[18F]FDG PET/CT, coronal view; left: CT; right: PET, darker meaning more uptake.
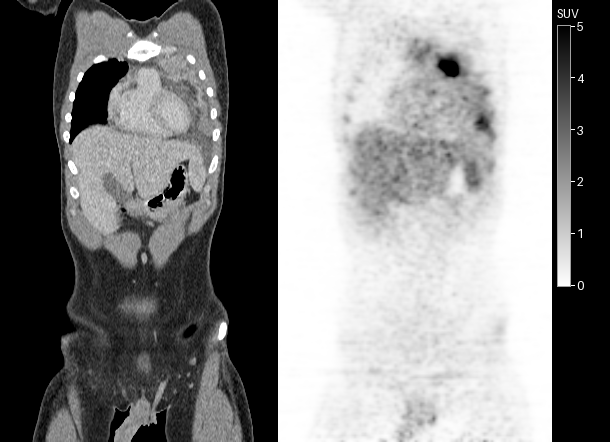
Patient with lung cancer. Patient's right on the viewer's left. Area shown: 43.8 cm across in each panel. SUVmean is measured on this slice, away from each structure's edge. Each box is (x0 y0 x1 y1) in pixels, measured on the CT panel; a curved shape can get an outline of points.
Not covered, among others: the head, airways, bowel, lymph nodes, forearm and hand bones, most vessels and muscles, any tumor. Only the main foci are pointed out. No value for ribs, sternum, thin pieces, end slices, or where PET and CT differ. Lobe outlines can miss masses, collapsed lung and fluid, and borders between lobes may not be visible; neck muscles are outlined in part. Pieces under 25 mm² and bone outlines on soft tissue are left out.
The plane lies in the front part of the trunk.
Structures:
- Gallbladder: (102 172 119 196); mean SUV 2.2
- Liver: (72 125 197 233); mean SUV 2.0
- Lower lobe of the right lung: (69 129 78 139)
- Middle lobe of the right lung: (71 82 113 130); mean SUV 0.4
- Upper lobe of the right lung: (81 58 127 83); mean SUV 0.4
- Spleen: (189 155 205 190); mean SUV 2.7
- Stomach with its contents: (132 163 188 216); mean SUV 0.8
- Heart muscle: (151 90 191 134); mean SUV 1.3
- Right atrium: (109 86 119 109)
- Left ventricle: (163 99 188 130); mean SUV 1.5
- Right ventricle: (116 71 170 138); mean SUV 1.5
- Pulmonary artery: (149 71 153 72)
- Left iliac bone: (218 322 226 338)
- Sternum: (128 39 159 61)
- Right ribs: (93 56 104 63) and (78 73 82 81) and (69 92 73 100) and (65 114 70 121) and (63 131 68 141) and (68 161 75 171) and (70 187 78 198)
- Left ribs: (187 56 194 63) and (200 71 204 78) and (207 88 212 96) and (211 109 216 119) and (213 129 218 139) and (209 155 216 171)
A focus of increased uptake lies in the chest, left of the midline, at (157 54 187 78); peak above the display maximum of SUV 5. There is a focus of increased uptake in the chest, left of the midline (SUV up to 4.7 here), at (199 112 209 123).